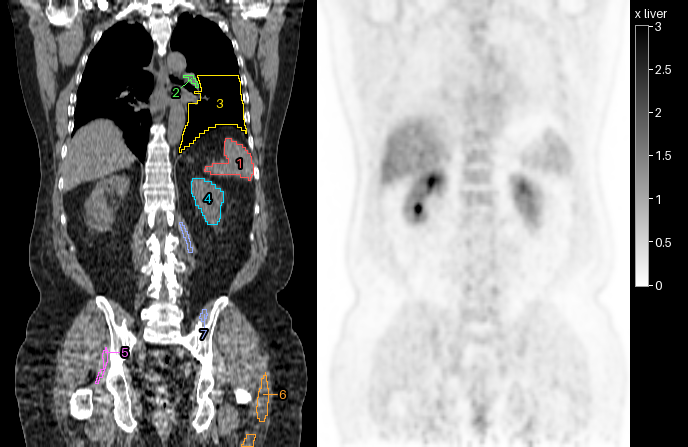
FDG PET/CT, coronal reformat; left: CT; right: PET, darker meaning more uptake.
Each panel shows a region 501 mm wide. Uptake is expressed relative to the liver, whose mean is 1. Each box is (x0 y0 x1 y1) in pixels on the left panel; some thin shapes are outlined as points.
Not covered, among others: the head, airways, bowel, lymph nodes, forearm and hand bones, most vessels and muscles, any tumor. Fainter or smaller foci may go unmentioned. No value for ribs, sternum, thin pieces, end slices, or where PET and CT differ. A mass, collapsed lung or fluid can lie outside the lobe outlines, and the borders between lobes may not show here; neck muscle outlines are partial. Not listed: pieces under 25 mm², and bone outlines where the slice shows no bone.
The plane lies in the middle of the trunk.
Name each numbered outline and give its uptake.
1: spleen, mean uptake 0.7 times the liver's
2: pulmonary artery
3: left lower lobe, mean uptake 0.2 times the liver's
4: left kidney, mean uptake 1.4 times the liver's
5: right gluteus minimus
6: left gluteus maximus
7: left iliopsoas
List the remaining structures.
Right kidney: (84 175 129 233); mean uptake 1.6 times the liver's
Liver: (63 119 134 190); here 1.1 times the whole liver's mean
Right lower lobe: (73 81 150 162) and (137 75 152 99); mean uptake 0.4 times the liver's
Left upper lobe: (171 13 237 74); mean uptake 0.3 times the liver's
Right upper lobe: (80 22 152 87); mean uptake 0.3 times the liver's
Aorta: (167 103 184 146) and (167 53 186 71); mean uptake 0.7 times the liver's
Right gluteus maximus: (59 366 63 377)
Left gluteus medius: (216 303 264 387); mean uptake 0.3 times the liver's
Right gluteus medius: (61 300 102 393); mean uptake 0.4 times the liver's
Left gluteus minimus: (219 372 226 377)
Right psoas: (134 216 143 265)
Right iliacus: (111 303 123 318)
Left hip bone: outline 219,297 227,297 228,302 218,313 211,338 212,358 210,371 213,378 213,387 207,396 212,400 213,412 207,427 197,433 193,422 199,408 196,394 202,363 201,359 196,358 194,355 194,350 196,349 200,322 202,328 208,324 213,306; mean uptake 0.4 times the liver's
Right hip bone: outline 96,297 104,297 107,300 112,309 114,321 120,328 122,322 124,322 124,343 128,352 122,359 121,368 126,381 130,415 135,422 133,430 124,430 120,424 117,424 114,415 114,397 111,396 106,387 106,378 111,365 111,334 106,316 97,305; mean uptake 0.5 times the liver's
Sacrum: (144 328 196 352) and (125 331 135 349); mean uptake 0.5 times the liver's
Right clavicle: (98 0 107 8)
Left femur: (235 388 250 402)
Right femur: (70 391 92 418); mean uptake 0.2 times the liver's
Left humerus: (239 0 269 18); mean uptake 0.1 times the liver's
Right humerus: (46 0 77 24); mean uptake 0.2 times the liver's
Left scapula: (241 13 247 18)
Right scapula: (83 0 91 8)
Vertebrae (parts of 14 levels): (147 0 166 5) and (135 0 151 15) and (162 0 179 12) and (150 19 170 37) and (155 38 168 52) and (155 125 162 127) and (150 131 166 146) and (146 147 169 165) and (144 169 173 187) and (144 191 173 212) and (148 213 154 227) and (167 213 173 224) and (147 234 159 265) and (165 234 178 255) and (164 253 184 280) and (142 256 162 280) and (147 275 159 296) and (168 275 182 296) and (141 306 182 324); mean uptake 0.7 times the liver's
Right ribs: (117 3 133 18) and (144 22 149 27) and (94 31 101 40) and (83 56 86 65) and (76 75 80 83) and (70 94 75 105) and (68 106 73 115) and (68 122 72 130) and (62 147 65 155) and (59 178 62 190) and (61 216 64 221)
Left ribs: (180 0 193 8) and (171 19 176 24) and (219 22 227 30) and (232 41 237 49) and (237 56 242 65) and (241 75 245 83) and (243 94 247 102) and (244 113 249 124) and (248 138 252 149) and (254 166 258 180) and (255 206 258 212) and (251 234 253 240)
Increased uptake in or close to the right kidney lies at (97 203 105 215) and (109 175 121 190); brightest of these: peak over 3 x liver, where the scale ends.